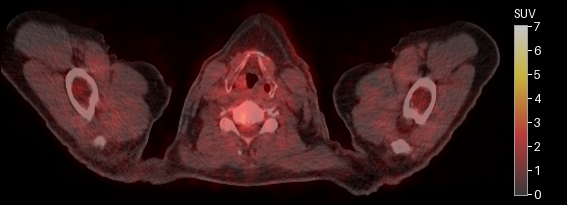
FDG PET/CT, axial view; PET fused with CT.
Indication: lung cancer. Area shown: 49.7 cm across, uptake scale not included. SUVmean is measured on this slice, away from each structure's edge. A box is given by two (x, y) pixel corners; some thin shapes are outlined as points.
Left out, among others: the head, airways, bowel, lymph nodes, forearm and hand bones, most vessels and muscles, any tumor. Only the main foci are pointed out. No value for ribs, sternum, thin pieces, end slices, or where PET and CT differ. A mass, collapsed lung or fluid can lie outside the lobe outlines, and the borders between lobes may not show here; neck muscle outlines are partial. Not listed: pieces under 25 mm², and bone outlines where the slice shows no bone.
The slice passes through the middle of the neck.
The left paraspinal muscles (part) are at (257, 139)-(274, 158), mean SUV 1.1. The right paraspinal muscles (part) are at (214, 139)-(234, 158), mean SUV 1.2. The left humerus is at (403, 77)-(435, 125), mean SUV 1.3. Right humerus (66, 68)-(98, 121): mean SUV 1.2. The left scapula is at (393, 140)-(411, 153). Right scapula: (92, 137)-(104, 146). The cervical vertebrae (parts of two levels) are at (229, 102)-(277, 122) and (220, 117)-(237, 133) and (264, 119)-(276, 125) and (261, 126)-(276, 131), mean SUV 2.2.